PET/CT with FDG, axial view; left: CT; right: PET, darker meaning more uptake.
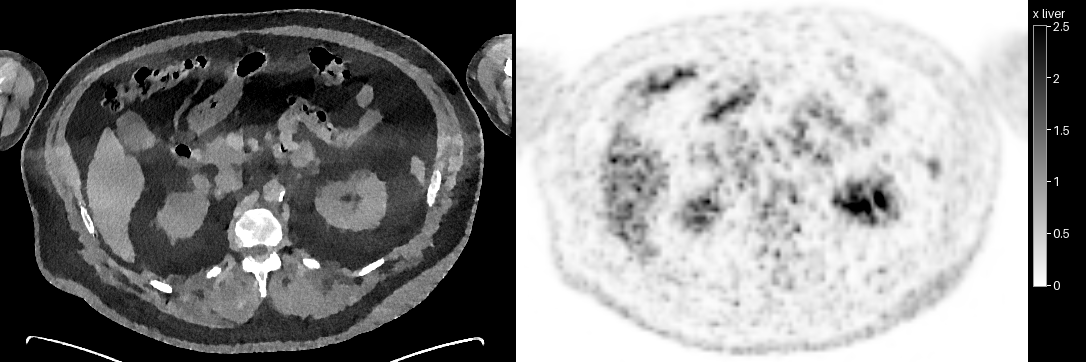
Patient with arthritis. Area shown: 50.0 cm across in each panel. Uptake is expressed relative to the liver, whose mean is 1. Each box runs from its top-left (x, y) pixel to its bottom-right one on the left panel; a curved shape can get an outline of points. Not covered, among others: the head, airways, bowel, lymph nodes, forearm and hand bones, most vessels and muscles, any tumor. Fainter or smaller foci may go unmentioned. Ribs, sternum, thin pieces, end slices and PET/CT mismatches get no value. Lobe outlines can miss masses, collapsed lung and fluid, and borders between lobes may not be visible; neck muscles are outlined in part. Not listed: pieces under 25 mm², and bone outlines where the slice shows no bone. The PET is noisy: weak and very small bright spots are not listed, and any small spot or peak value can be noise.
The slice passes through the abdomen.
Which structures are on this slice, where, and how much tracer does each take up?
Gallbladder at (145, 132) to (149, 145) and (118, 118) to (122, 132). Left kidney (316, 170) to (389, 229): mean uptake 1.4 times the liver's. Right kidney, (155, 192) to (208, 237), mean uptake 1.2 times the liver's. Liver, (86, 102) to (149, 257), here 1.0 times the whole liver's mean. Pancreas (204, 135) to (246, 168): mean uptake 0.8 times the liver's. Stomach, outline (253, 50) (266, 53) (266, 63) (244, 76) (234, 105) (223, 117) (211, 125) (195, 128) (189, 118) (192, 110) (217, 92) (230, 79) (242, 56), mean uptake 1.1 times the liver's; within 1 cm of its outline or inside it: peak uptake 2.4 times the liver's mean. Aorta, (264, 179) to (284, 200), mean uptake 0.9 times the liver's. The inferior vena cava is at (215, 167) to (241, 191), mean uptake 0.8 times the liver's. Left deep back muscles (269, 267) to (348, 313): mean uptake 0.3 times the liver's. Right deep back muscles, (175, 273) to (256, 321), mean uptake 0.2 times the liver's. The vertebrae (parts of two levels) are at (235, 210) to (281, 267) and (241, 256) to (249, 269) and (245, 258) to (277, 297), mean uptake 0.6 times the liver's. The right ribs are at (81, 207) to (93, 232) and (207, 267) to (221, 276) and (151, 280) to (171, 292). Left ribs at (428, 171) to (440, 206) and (358, 259) to (382, 275) and (303, 259) to (319, 267).
Increased uptake in or close to the left kidney lies at (326, 192) to (355, 215) and (358, 190) to (370, 209); highest among them: peak above 2.5 times the liver's mean, the top of the scale.